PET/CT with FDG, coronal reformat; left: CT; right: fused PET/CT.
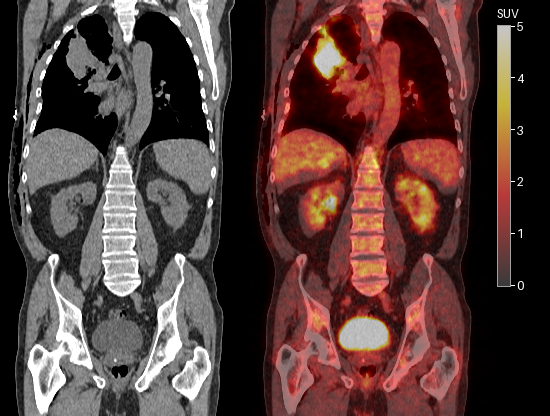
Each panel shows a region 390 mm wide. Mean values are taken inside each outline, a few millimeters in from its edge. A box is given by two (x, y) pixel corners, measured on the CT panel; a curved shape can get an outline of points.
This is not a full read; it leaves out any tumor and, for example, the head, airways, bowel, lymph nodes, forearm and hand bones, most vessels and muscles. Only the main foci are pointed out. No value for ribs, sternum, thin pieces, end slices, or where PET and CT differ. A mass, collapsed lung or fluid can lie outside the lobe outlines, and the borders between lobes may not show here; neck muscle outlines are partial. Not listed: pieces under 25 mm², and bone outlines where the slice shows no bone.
The plane lies in the back part of the trunk.
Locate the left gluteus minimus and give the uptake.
At (176, 298)-(190, 344); SUVmean 0.9.
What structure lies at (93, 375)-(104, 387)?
Right inferior pubic (ischiopubic) ramus and ischium.
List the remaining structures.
Left atrium: (107, 101)-(118, 108)
Left femur: (172, 347)-(209, 400); SUVmean 0.8
Left humerus: (191, 0)-(208, 5)
Right gluteus medius: (25, 266)-(49, 348); SUVmean 0.8
Left scapula: outline (188, 0) (196, 6) (206, 6) (205, 14) (217, 79) (217, 96) (215, 98) (212, 98) (212, 73) (205, 55) (198, 26) (190, 12); SUVmean 1.1
Left lower lobe: (139, 67)-(208, 147); SUVmean 0.6
Urinary bladder: (92, 322)-(131, 346); peak above SUV 5, the top of the scale
Right adrenal gland: (91, 159)-(97, 170)
Aorta: (125, 43)-(152, 145); SUVmean 1.8
Right kidney: (50, 182)-(96, 235); SUVmean 2.0
Right gluteus minimus: (38, 296)-(59, 344); SUVmean 0.8
Left iliac vein: (131, 292)-(141, 303)
Right femur: (28, 339)-(75, 413); SUVmean 0.9
Left kidney: (146, 178)-(189, 228); SUVmean 2.8
Left iliopsoas: (157, 270)-(176, 303); SUVmean 0.6
Right psoas: (81, 199)-(102, 284); SUVmean 0.8
Right upper lobe: (81, 15)-(112, 63) and outline (66, 34) (70, 36) (66, 39) (64, 50) (60, 52) (61, 63) (69, 76) (75, 80) (54, 81) (43, 85) (46, 69); SUVmean 0.7
Vertebrae (parts of 11 levels): (114, 0)-(136, 12) and (117, 11)-(134, 25) and (121, 24)-(132, 36) and (124, 37)-(130, 44) and (117, 146)-(123, 149) and (111, 152)-(129, 168) and (107, 169)-(134, 186) and (103, 191)-(135, 209) and (102, 214)-(135, 231) and (102, 236)-(135, 256) and (102, 259)-(138, 278); SUVmean 2.4
Right iliopsoas: (59, 272)-(82, 304); SUVmean 0.7
Left ribs: (144, 0)-(155, 3) and (170, 17)-(179, 25) and (186, 37)-(190, 46) and (193, 56)-(197, 65) and (198, 69)-(202, 81) and (200, 88)-(204, 98) and (202, 103)-(206, 113) and (207, 120)-(211, 132) and (209, 139)-(213, 151) and (211, 167)-(214, 177) and (207, 199)-(211, 205)
Spleen: (153, 139)-(209, 194); SUVmean 1.8
Right ribs: (81, 6)-(96, 14) and (64, 26)-(72, 33) and (54, 41)-(59, 48) and (46, 54)-(51, 63) and (40, 69)-(45, 80) and (36, 88)-(40, 96) and (36, 103)-(41, 113) and (29, 120)-(34, 132) and (23, 144)-(28, 156) and (22, 172)-(26, 181) and (26, 204)-(30, 211)
Right ilium, acetabulum and ischium: outline (53, 253) (58, 257) (53, 275) (54, 284) (64, 297) (80, 311) (80, 331) (82, 332) (82, 338) (92, 368) (87, 368) (83, 364) (71, 361) (69, 345) (59, 340) (57, 336) (60, 309) (50, 284) (51, 270) (50, 262) (48, 261) (48, 257); SUVmean 1.4
Sacrum: (105, 279)-(139, 295); SUVmean 1.9
Right lower lobe: (34, 97)-(116, 155); SUVmean 0.5
Liver: (27, 129)-(97, 194); SUVmean 2.2
Pulmonary artery: (89, 82)-(108, 91); SUVmean 1.9
Left gluteus medius: (181, 264)-(212, 344); SUVmean 0.8
Left psoas: (136, 195)-(155, 269); SUVmean 0.8
Left upper lobe: (135, 13)-(198, 81); SUVmean 0.5
Left ilium, acetabulum and ischium: outline (177, 253) (184, 257) (183, 282) (176, 296) (175, 307) (176, 331) (178, 332) (180, 344) (170, 361) (160, 367) (159, 372) (148, 382) (147, 387) (143, 391) (137, 391) (135, 387) (136, 379) (141, 376) (146, 368) (158, 333) (158, 307) (171, 297) (179, 282) (179, 268) (174, 259) (174, 255); SUVmean 1.3
Right middle lobe: (42, 81)-(91, 111); SUVmean 0.6
Increased uptake in or close to the left kidney lies at (172, 187)-(176, 190) and (172, 215)-(176, 220); brightest of these: peak SUV 4.7 in this picture. Increased uptake in or close to the right kidney lies at (74, 197)-(86, 209); peak above SUV 5, the top of the scale.
Increased uptake in the right lung field, in or next to the right upper lobe covers (64, 26)-(97, 78) (peak above SUV 5, the top of the scale).